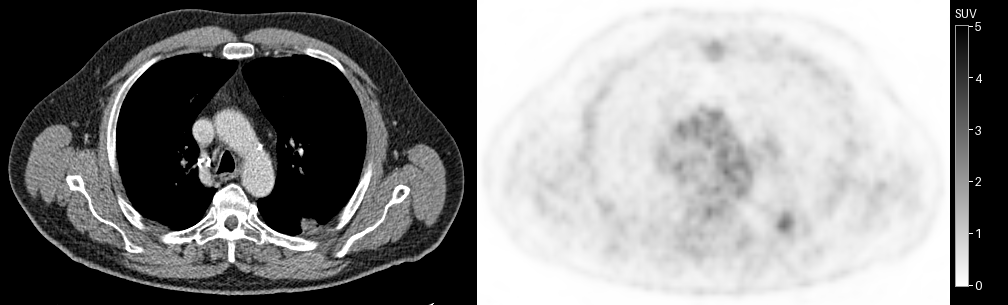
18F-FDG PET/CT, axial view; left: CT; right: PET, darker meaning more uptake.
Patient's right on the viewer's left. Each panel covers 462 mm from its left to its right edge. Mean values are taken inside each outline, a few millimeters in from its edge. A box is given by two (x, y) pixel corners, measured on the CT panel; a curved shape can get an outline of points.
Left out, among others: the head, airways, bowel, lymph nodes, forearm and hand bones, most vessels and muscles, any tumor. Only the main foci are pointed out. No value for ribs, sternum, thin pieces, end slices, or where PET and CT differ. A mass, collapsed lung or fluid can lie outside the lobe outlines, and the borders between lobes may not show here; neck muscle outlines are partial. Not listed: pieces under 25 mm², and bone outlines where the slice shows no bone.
Thoracic level.
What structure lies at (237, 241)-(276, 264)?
Left deep back muscles, SUVmean 0.8.
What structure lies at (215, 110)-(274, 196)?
Aorta, SUVmean 1.8.
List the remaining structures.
Sternum: (223, 42)-(253, 57)
Right deep back muscles: (187, 239)-(226, 264); SUVmean 1.0
Left scapula: outline (399, 185) (409, 189) (406, 197) (389, 206) (383, 220) (377, 226) (356, 239) (343, 254) (340, 254) (351, 237) (381, 219) (395, 188); SUVmean 1.0
Right upper lobe: (116, 54)-(236, 229); SUVmean 0.5
Left upper lobe: (243, 56)-(365, 203); SUVmean 0.5
Right ribs: outline (153, 59) (132, 82) (120, 104) (115, 120) (112, 170) (107, 136) (116, 97) (127, 80) and (120, 199)-(143, 227) and outline (211, 209) (213, 221) (202, 228) (194, 238) (189, 241) (164, 242) (167, 234) (193, 227)
Right scapula: outline (73, 175) (81, 178) (95, 213) (124, 231) (126, 238) (139, 249) (138, 251) (128, 250) (122, 234) (98, 219) (92, 213) (87, 198) (80, 191) (69, 187) (66, 178); SUVmean 0.9
Vertebrae (parts of two levels): (215, 184)-(249, 207) and (197, 210)-(263, 244) and (229, 242)-(234, 261); SUVmean 1.2
Left ribs: (307, 50)-(343, 72) and outline (367, 173) (369, 174) (368, 183) (359, 204) (348, 220) (337, 229) (344, 210) and outline (252, 207) (256, 209) (256, 217) (271, 230) (311, 242) (314, 246) (292, 249) (267, 240) (248, 222)
Left lower lobe: (258, 180)-(343, 233); SUVmean 0.6